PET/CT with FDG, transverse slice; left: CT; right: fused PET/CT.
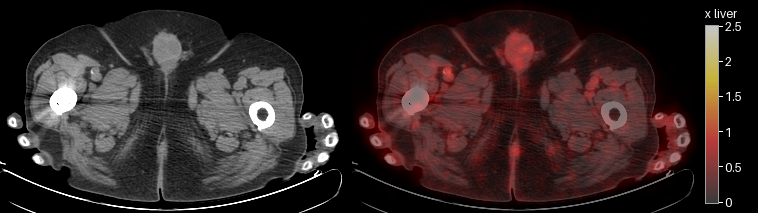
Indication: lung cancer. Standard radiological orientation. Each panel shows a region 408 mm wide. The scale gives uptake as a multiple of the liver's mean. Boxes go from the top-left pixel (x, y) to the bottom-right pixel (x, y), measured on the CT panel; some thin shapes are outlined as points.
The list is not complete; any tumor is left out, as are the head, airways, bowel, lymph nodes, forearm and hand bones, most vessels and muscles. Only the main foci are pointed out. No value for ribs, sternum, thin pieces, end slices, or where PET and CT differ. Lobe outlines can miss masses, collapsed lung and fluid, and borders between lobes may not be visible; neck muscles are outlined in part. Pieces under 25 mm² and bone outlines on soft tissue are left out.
Level of the upper thighs, below the pelvic bones.
Left gluteus maximus (215, 138) to (274, 183): mean uptake 0.2 times the liver's. The right gluteus maximus is at (63, 126) to (108, 181), mean uptake 0.3 times the liver's. Left femur (249, 101) to (274, 129): mean uptake 0.2 times the liver's. Right femur (50, 87) to (76, 114): mean uptake 0.2 times the liver's.